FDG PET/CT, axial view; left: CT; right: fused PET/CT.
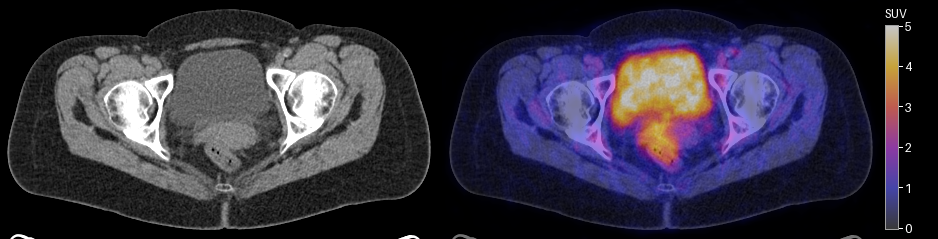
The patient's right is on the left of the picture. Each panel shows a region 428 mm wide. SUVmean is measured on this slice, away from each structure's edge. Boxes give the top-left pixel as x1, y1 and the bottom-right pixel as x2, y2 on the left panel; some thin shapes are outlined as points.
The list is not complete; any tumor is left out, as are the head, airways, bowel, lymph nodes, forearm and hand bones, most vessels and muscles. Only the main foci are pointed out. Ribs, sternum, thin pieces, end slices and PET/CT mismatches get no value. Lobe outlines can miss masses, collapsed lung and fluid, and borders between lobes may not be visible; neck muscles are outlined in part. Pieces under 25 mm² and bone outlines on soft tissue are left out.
Pelvic level.
Anatomy and uptake:
- Urinary bladder: x1=173 y1=49 x2=267 y2=118; peak above SUV 5, the top of the scale
- Left external iliac or femoral artery: x1=283 y1=48 x2=292 y2=56
- Right external iliac or femoral artery: x1=142 y1=56 x2=150 y2=62
- Left external iliac or femoral vein: x1=274 y1=53 x2=284 y2=64
- Right external iliac or femoral vein: x1=150 y1=59 x2=161 y2=69
- Left gluteus maximus: outline 370,120 376,123 375,138 364,152 262,192 248,195 243,190 246,180 254,174 307,153; SUVmean 0.8
- Right gluteus maximus: outline 69,130 92,134 125,148 140,160 196,177 204,185 205,193 196,198 166,189 107,162 80,155 69,147 66,138; SUVmean 0.7
- Left gluteus medius: x1=350 y1=70 x2=378 y2=126; SUVmean 1.0
- Right gluteus medius: x1=56 y1=76 x2=87 y2=130; SUVmean 1.0
- Left gluteus minimus: x1=334 y1=63 x2=356 y2=121; SUVmean 1.2
- Right gluteus minimus: outline 86,85 90,85 90,99 93,107 107,127 99,126 86,116 82,106 82,93
- Left iliopsoas: x1=288 y1=43 x2=327 y2=70; SUVmean 0.8
- Right iliopsoas: x1=109 y1=56 x2=144 y2=76; SUVmean 0.9
- Left hip bone around the acetabulum: outline 268,68 295,74 295,81 284,93 286,107 322,119 315,130 296,139 284,152 280,147 288,135 288,125 279,96 266,81; SUVmean 1.4
- Right hip bone around the acetabulum: outline 168,74 173,76 173,86 162,100 158,122 158,141 165,150 163,158 145,144 126,136 123,128 136,127 146,117 151,118 156,99 151,95 151,104 150,94 142,85 145,86 146,80; SUVmean 1.4
- Left femur: x1=289 y1=71 x2=337 y2=119; SUVmean 0.7
- Right femur: x1=104 y1=81 x2=152 y2=130; SUVmean 0.6